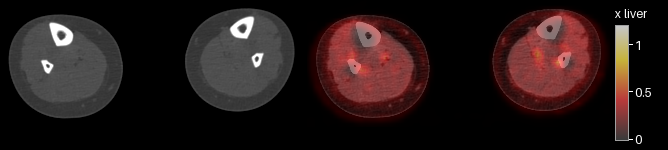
18F-FDG PET/CT, axial slice (bone window); CT on the left, PET fused with CT on the right.
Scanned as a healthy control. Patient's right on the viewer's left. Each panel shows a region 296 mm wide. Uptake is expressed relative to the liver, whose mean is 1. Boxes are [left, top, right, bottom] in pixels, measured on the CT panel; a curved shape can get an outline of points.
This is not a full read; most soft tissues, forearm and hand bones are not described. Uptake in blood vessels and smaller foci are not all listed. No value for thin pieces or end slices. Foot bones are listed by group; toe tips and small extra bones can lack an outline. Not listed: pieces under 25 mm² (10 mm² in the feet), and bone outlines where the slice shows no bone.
The slice passes through the lower legs.
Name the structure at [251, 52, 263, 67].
Left fibula.
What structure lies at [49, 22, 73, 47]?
Right tibia, about 0.1 x liver.
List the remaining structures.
Right fibula: [41, 59, 53, 73]
Left tibia: [229, 15, 254, 39]; about 0.1 x liver